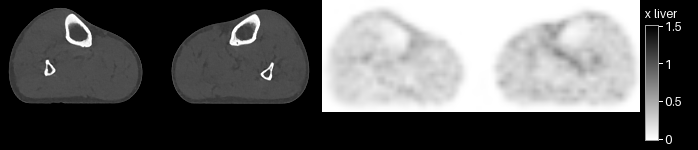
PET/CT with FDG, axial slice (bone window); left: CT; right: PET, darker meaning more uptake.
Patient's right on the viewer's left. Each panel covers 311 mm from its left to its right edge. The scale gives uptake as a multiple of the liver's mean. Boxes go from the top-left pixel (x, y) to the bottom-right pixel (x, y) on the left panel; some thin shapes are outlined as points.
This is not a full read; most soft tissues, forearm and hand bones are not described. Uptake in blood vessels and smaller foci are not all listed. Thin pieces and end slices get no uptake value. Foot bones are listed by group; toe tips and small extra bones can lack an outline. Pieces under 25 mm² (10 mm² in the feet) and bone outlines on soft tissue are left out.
The slice passes through the lower legs.
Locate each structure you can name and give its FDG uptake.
Left fibula: (261, 62) to (273, 79). The right fibula is at (44, 58) to (55, 74). Left tibia (230, 12) to (261, 47): mean uptake 0.2 times the liver's. Right tibia, (64, 12) to (92, 47), mean uptake 0.2 times the liver's.